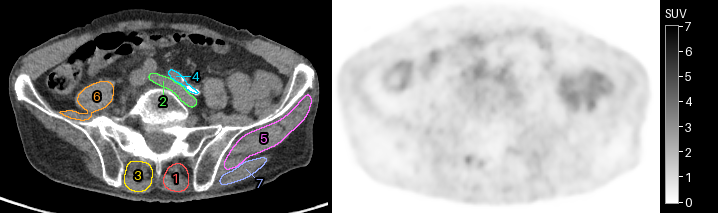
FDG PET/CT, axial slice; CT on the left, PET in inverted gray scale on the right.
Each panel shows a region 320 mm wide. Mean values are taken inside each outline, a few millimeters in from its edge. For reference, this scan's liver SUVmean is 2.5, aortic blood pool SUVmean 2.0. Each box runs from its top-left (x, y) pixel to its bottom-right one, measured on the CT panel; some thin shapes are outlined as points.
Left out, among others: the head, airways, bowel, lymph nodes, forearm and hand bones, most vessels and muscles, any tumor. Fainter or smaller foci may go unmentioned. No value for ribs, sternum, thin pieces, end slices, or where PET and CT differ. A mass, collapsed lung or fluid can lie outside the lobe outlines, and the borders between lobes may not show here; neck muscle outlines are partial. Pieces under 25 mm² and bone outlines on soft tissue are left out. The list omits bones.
Pelvis.
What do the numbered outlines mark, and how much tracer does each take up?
1: left paraspinal muscles, mean SUV 0.9
2: left iliac vein, mean SUV 1.9, below the liver
3: right paraspinal muscles, mean SUV 0.9
4: left iliac artery
5: left gluteus medius, mean SUV 0.8
6: right iliopsoas muscle, mean SUV 0.7
7: left gluteus maximus, mean SUV 0.9
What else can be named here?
Right common iliac artery: (144, 58) to (155, 72)
Right common iliac vein: (129, 70) to (145, 86)
Right gluteus maximus: (86, 163) to (96, 174)
Right gluteus medius: outline (31, 108) (79, 132) (93, 147) (95, 159) (45, 126) (33, 115); mean SUV 0.7
Left psoas muscle: (202, 79) to (225, 109); mean SUV 0.7
Left iliacus muscle: outline (281, 99) (277, 109) (247, 123) (228, 124) (222, 121) (222, 117) (233, 114) (255, 115)